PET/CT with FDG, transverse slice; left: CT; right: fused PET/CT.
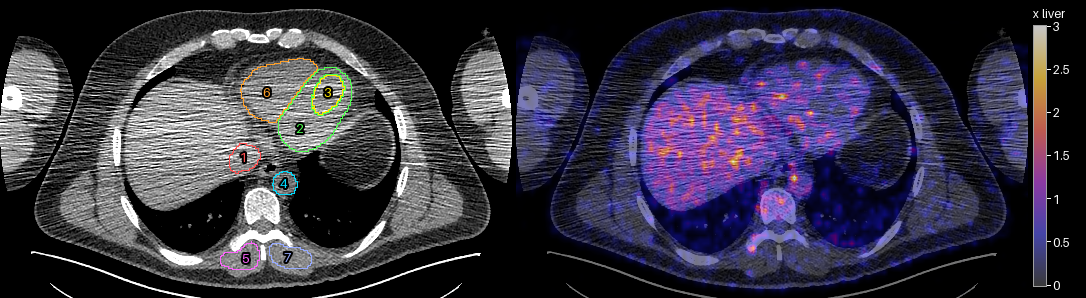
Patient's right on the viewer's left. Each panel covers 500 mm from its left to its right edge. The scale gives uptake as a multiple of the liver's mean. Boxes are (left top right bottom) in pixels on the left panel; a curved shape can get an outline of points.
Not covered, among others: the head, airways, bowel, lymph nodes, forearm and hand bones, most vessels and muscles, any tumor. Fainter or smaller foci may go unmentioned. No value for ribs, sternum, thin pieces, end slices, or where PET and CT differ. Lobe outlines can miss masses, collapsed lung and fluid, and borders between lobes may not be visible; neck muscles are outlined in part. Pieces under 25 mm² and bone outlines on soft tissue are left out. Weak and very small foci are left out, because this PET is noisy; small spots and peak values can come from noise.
Level of the lung bases and upper abdomen.
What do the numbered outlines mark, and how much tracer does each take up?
1: inferior vena cava, mean uptake 0.8 times the liver's
2: myocardium, mean uptake 0.8 times the liver's
3: left ventricle, mean uptake 0.7 times the liver's
4: aorta, mean uptake 1.0 times the liver's
5: right deep back muscles, mean uptake 0.2 times the liver's
6: right ventricle, mean uptake 0.8 times the liver's
7: left deep back muscles, mean uptake 0.2 times the liver's
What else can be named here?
Liver: (126 82 240 207); here 1.1 times the whole liver's mean
Left lower lobe: (290 137 400 248); mean uptake 0.3 times the liver's
Right lower lobe: (126 178 243 253); mean uptake 0.3 times the liver's
Right middle lobe: outline 172,66 175,66 174,73 165,81 150,88 133,107 136,95 143,86
Left upper lobe: outline 376,92 380,92 395,120 397,136 394,136 391,126 376,108
Left humerus: (502 91 510 106)
Right humerus: (2 86 22 108); mean uptake 0.2 times the liver's
Sternum: (248 34 268 42)
Vertebrae (parts of two levels): (244 189 279 223) and (231 230 291 249) and (261 246 265 259); mean uptake 0.9 times the liver's
Right ribs: (147 67 156 77) and (114 129 120 163) and (121 196 139 228) and (160 249 202 265)
Left ribs: (354 64 365 74) and (394 107 405 138) and (397 167 407 194) and (346 221 385 255)